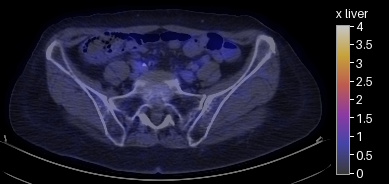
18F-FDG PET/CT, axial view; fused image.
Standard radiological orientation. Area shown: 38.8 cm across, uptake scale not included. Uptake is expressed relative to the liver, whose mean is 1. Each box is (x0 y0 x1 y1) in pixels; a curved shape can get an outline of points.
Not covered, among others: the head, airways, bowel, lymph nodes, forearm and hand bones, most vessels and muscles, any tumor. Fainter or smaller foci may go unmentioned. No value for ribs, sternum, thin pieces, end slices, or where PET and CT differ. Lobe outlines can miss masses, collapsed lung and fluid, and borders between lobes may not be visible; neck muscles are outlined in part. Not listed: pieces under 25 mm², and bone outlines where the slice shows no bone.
The slice passes through the pelvis.
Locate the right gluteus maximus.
At (71 122 103 141).
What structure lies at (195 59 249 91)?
Left iliopsoas, mean uptake 0.3 times the liver's.
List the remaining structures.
Right gluteus medius: (46 64 99 127); mean uptake 0.3 times the liver's
Right deep back muscles: (127 126 152 145); mean uptake 0.3 times the liver's
Left iliac vein: (181 71 193 82)
Left iliac artery: (192 65 197 68)
Right iliacus: (76 72 109 92)
Right psoas: (105 61 128 82); mean uptake 0.3 times the liver's
Right iliac artery: (130 61 143 69)
Left ilium: outline 261,35 271,38 274,52 230,94 219,108 205,137 191,146 187,134 207,97 232,86 247,71 254,56 257,38; mean uptake 0.3 times the liver's
Right iliac vein: (130 69 138 78)
Right ilium: outline 54,41 61,47 64,59 73,73 87,86 105,96 124,129 122,145 115,144 106,135 96,107 87,93 47,58 46,51; mean uptake 0.3 times the liver's
Sacrum: (109 80 205 130); mean uptake 0.3 times the liver's
Left gluteus medius: outline 273,58 277,64 277,77 272,92 228,123 216,126 216,119 227,102 256,78; mean uptake 0.2 times the liver's
Left deep back muscles: (161 130 184 147); mean uptake 0.3 times the liver's
Left gluteus maximus: outline 256,111 261,111 263,118 254,127 218,142 208,141 213,133; mean uptake 0.2 times the liver's